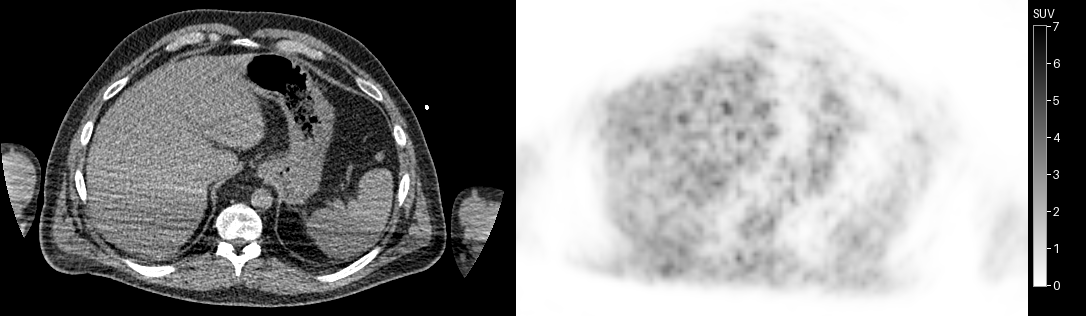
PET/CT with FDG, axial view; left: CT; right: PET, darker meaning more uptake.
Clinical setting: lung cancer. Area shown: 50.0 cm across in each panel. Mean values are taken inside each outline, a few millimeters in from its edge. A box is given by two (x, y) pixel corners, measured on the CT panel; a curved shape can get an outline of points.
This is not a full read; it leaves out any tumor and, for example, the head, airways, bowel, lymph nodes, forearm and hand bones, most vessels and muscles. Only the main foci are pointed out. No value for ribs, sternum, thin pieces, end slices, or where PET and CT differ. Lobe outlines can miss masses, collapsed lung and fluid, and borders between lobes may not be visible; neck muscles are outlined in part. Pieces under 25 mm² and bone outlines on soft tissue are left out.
Abdomen.
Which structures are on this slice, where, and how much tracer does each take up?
Structures:
Liver: (86, 53)-(263, 259); SUVmean about 1.9
Spleen: (306, 169)-(393, 259); SUVmean about 1.3, below the liver
Stomach: (244, 52)-(333, 205); SUVmean about 1.4, below the liver
Aorta: (251, 189)-(273, 209); SUVmean about 1.4, below the liver
Inferior vena cava: (206, 169)-(220, 182)
Portal and splenic vein: (334, 199)-(340, 206)
Left deep back muscles: (243, 260)-(305, 291); SUVmean about 1.4
Right deep back muscles: (177, 258)-(233, 286); SUVmean about 1.7
Vertebrae (parts of two levels): (217, 206)-(260, 239) and (220, 243)-(231, 249) and (244, 243)-(259, 251) and outline (218, 246) (230, 250) (237, 256) (243, 256) (246, 252) (255, 250) (259, 250) (259, 254) (246, 260) (237, 275) (234, 263) (225, 255) (217, 254)
Right ribs: (104, 76)-(128, 98) and (81, 121)-(91, 143) and (75, 170)-(85, 198) and outline (124, 260) (138, 266) (170, 267) (173, 269) (163, 274) (147, 275) (132, 268)
Left ribs: (357, 79)-(380, 98) and (394, 126)-(405, 143) and (400, 175)-(408, 203) and outline (375, 249) (377, 249) (376, 254) (360, 268) (334, 280) (318, 279) (320, 276) (334, 275) (347, 269)